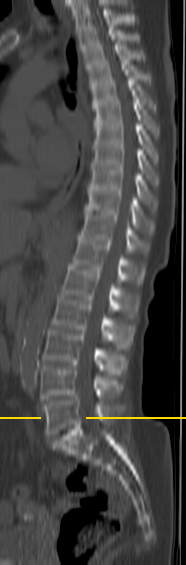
The yellow line on this side view shows where the following axial slice lies.
The line crosses the L5 vertebral body.
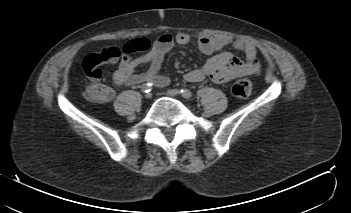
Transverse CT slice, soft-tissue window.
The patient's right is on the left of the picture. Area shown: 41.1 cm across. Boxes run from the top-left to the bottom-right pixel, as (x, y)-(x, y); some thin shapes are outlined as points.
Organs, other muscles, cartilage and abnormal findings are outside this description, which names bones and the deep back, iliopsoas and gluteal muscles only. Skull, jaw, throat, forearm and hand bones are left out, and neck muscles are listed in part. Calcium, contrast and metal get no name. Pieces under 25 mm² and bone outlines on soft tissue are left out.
The L5 vertebra is at (138, 97)-(203, 126) and outline (182, 130) (187, 131) (191, 137) (184, 139) (175, 147) (174, 161) (170, 160) (167, 152) (159, 144) (149, 141) (157, 133) (170, 143). Left ilium: outline (276, 81) (280, 84) (278, 95) (249, 113) (237, 125) (227, 149) (220, 155) (213, 140) (222, 122) (252, 104). Right ilium: outline (59, 94) (87, 118) (115, 132) (125, 149) (125, 155) (120, 160) (114, 159) (95, 133) (64, 112) (59, 105). The sacrum is at (128, 130)-(137, 138) and (203, 122)-(209, 128). Left deep back muscles at (179, 143)-(213, 171). The right deep back muscles are at (128, 144)-(167, 174). The left gluteus medius is at (233, 104)-(272, 139). Right gluteus medius: outline (68, 119) (93, 132) (100, 140) (102, 147) (97, 147) (73, 132) (67, 125). The left psoas is at (197, 88)-(225, 113). Right psoas at (114, 91)-(141, 117).